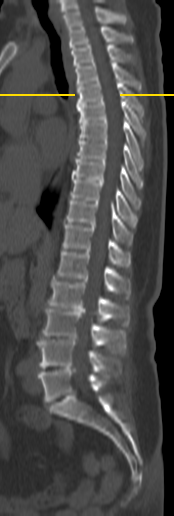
The yellow line on this side view shows where the following axial slice lies.
The line crosses the T5 vertebral body.
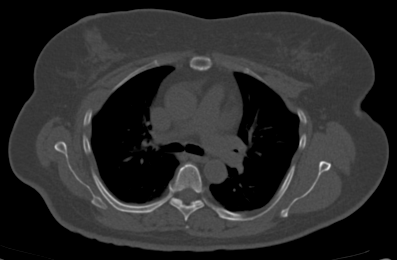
CT, axial slice, bone window.
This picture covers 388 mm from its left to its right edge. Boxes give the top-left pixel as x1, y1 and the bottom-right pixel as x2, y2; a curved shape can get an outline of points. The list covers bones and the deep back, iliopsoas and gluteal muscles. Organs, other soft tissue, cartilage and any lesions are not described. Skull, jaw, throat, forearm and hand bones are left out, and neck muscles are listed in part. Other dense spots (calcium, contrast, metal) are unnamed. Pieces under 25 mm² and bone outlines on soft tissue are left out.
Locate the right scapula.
Outline 58,141 65,143 69,164 76,175 101,198 105,204 104,207 92,202 90,191 75,177 64,154 55,149 54,145.
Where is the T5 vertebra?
At x1=174 y1=163 x2=201 y2=193 and x1=170 y1=198 x2=204 y2=219.
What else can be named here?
Right 5th rib: x1=83 y1=137 x2=90 y2=154
Left 4th rib: x1=297 y1=110 x2=306 y2=123
Left 3rd rib: x1=245 y1=69 x2=266 y2=83
Sternum: x1=190 y1=56 x2=211 y2=69
Right 3rd rib: x1=110 y1=61 x2=157 y2=93
Left 5th rib: x1=299 y1=135 x2=304 y2=149
Right 6th rib: outline 93,172 111,197 128,206 154,203 168,194 169,187 173,189 173,194 149,212 117,210 103,196
Left 6th rib: outline 293,166 292,176 280,199 266,213 253,219 223,218 203,199 203,193 218,207 244,217 253,217 267,210
Left scapula: outline 323,160 328,162 330,167 319,176 311,190 296,200 287,214 283,216 282,210 312,185 318,173 318,165
Right 4th rib: x1=83 y1=112 x2=90 y2=125
Right deep back muscles: x1=148 y1=209 x2=181 y2=226
Left deep back muscles: x1=191 y1=211 x2=223 y2=231